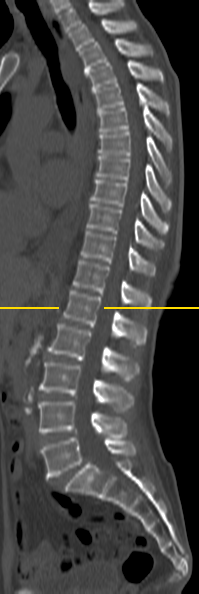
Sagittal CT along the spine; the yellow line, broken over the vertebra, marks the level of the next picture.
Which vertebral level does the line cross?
The line crosses the L1 vertebral body.
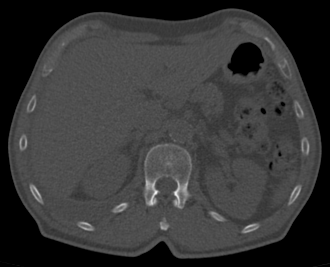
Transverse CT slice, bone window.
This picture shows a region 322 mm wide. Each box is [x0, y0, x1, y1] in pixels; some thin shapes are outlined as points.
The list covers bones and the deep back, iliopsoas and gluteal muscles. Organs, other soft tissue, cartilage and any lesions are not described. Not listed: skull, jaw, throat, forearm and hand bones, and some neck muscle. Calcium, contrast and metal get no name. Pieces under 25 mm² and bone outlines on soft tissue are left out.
| Structure | Location |
|---|---|
| part of T12 | [161, 218, 167, 229] |
| L1 vertebra | [144, 142, 190, 208] |
| left 7th rib | [279, 59, 290, 77] |
| left 8th rib | [294, 101, 303, 117] |
| left 9th rib | [302, 138, 309, 154] |
| left 10th rib | [288, 184, 301, 204] |
| left 11th rib | [242, 222, 258, 232] |
| left 12th rib | [210, 212, 226, 221] |
| right 7th rib | [44, 67, 50, 74] |
| right 8th rib | [27, 95, 35, 111] |
| right 9th rib | [19, 135, 26, 149] |
| right 10th rib | [30, 184, 43, 203] |
| right 11th rib | [77, 221, 93, 230] |
| right 12th rib | [111, 203, 128, 212] |
| left deep back muscles | [173, 205, 232, 244] |
| right deep back muscles | [101, 205, 158, 240] |
| right psoas | [136, 173, 141, 181] |